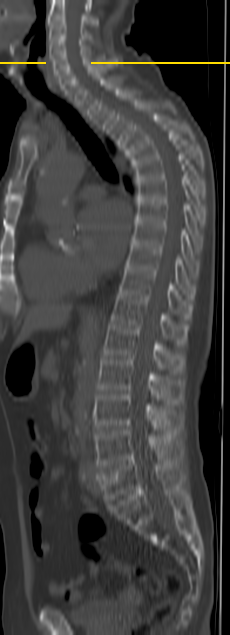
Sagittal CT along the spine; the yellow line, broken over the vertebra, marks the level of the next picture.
The line crosses the C5 vertebral body.
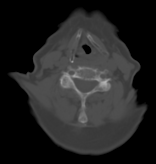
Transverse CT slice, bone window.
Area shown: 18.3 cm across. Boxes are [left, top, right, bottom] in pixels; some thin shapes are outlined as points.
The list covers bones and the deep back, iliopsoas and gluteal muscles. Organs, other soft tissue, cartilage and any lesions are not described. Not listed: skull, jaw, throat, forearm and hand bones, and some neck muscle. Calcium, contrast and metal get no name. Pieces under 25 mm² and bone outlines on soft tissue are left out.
Labeled structures:
- C5 vertebra: [63, 67, 110, 96]
- Part of C6: outline 63,75 69,76 74,86 80,92 78,93 82,97 85,97 85,107 83,109 81,108 82,102 77,91 73,88 67,88 61,85 60,78
- Part of C7: [78, 109, 86, 122]
- Left deep back muscles (part): [90, 107, 100, 120]
- Right deep back muscles (part): [57, 103, 71, 116]